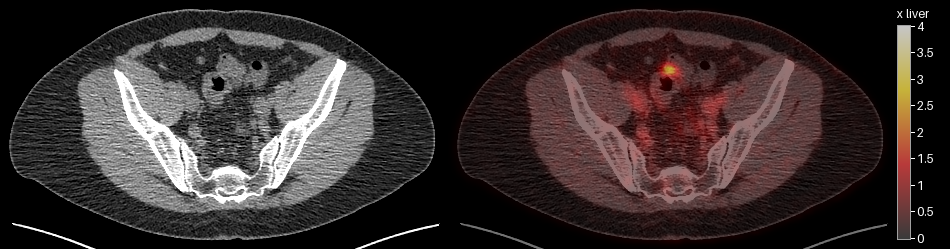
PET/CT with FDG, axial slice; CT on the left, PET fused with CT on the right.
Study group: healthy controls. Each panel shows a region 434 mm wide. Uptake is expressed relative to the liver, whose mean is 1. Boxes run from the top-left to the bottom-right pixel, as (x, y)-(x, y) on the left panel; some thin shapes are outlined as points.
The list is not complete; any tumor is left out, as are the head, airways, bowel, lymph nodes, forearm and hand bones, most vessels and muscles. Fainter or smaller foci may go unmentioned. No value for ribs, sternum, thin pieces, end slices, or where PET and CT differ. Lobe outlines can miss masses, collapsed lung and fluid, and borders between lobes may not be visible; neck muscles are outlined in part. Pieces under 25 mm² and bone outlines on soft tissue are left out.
The slice passes through the pelvis.
| Structure | Location | Uptake |
|---|---|---|
| left iliac artery | (267, 95)-(272, 103) | - |
| right iliac artery | (178, 82)-(186, 95) | - |
| left iliac vein | (254, 98)-(270, 117) | mean uptake 1.0 times the liver's |
| right iliac vein | (184, 91)-(198, 112) | mean uptake 1.1 times the liver's |
| right deep back muscles | (202, 199)-(215, 204) | - |
| left gluteus maximus | outline (350, 150) (357, 151) (357, 158) (335, 180) (293, 203) (274, 203) (274, 198) (299, 176) | mean uptake 0.4 times the liver's |
| right gluteus maximus | outline (94, 151) (120, 159) (154, 181) (175, 188) (192, 204) (192, 209) (179, 211) (137, 197) (105, 172) | mean uptake 0.3 times the liver's |
| left gluteus medius | outline (361, 78) (370, 85) (370, 124) (366, 137) (298, 167) (308, 148) (350, 109) (353, 90) | mean uptake 0.3 times the liver's |
| right gluteus medius | outline (91, 78) (100, 84) (107, 117) (115, 129) (131, 144) (157, 159) (160, 164) (157, 171) (145, 169) (124, 157) (101, 154) (90, 146) (84, 132) (81, 87) | mean uptake 0.3 times the liver's |
| left gluteus minimus | outline (347, 70) (357, 76) (357, 83) (346, 109) (337, 121) (318, 130) (333, 106) (339, 81) | mean uptake 0.3 times the liver's |
| right gluteus minimus | outline (104, 73) (115, 82) (124, 115) (144, 144) (128, 137) (111, 118) (101, 80) | mean uptake 0.3 times the liver's |
| left iliopsoas | (273, 56)-(335, 121) | mean uptake 0.4 times the liver's |
| right iliopsoas | (121, 61)-(181, 123) | mean uptake 0.4 times the liver's |
| left ilium | outline (338, 59) (346, 64) (346, 69) (338, 81) (329, 112) (310, 131) (281, 183) (271, 187) (274, 161) (281, 149) (278, 138) (282, 130) (315, 103) | mean uptake 0.4 times the liver's |
| right ilium | outline (114, 68) (129, 81) (136, 100) (147, 114) (177, 139) (186, 185) (181, 191) (168, 177) (150, 144) (128, 120) | mean uptake 0.4 times the liver's |
| sacrum | (181, 138)-(278, 203) | mean uptake 0.4 times the liver's |
There is increased uptake at (216, 66)-(225, 73) (peak uptake 2.7 times the liver's mean).